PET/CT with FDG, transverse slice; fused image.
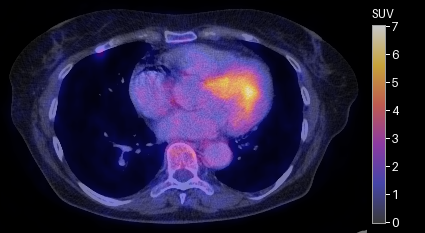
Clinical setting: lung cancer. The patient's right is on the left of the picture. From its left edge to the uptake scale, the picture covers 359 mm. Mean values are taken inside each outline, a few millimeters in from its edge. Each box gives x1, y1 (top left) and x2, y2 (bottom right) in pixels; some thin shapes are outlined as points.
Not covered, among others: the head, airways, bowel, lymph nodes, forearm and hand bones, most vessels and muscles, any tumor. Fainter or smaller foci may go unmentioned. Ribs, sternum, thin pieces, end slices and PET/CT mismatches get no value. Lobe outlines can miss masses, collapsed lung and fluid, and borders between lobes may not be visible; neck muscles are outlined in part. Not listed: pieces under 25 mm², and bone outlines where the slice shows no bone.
Thoracic level.
[{"structure": "left lower lobe", "location": "x1=216 y1=105 x2=301 y2=192", "uptake": "SUVmean about 0.5"}, {"structure": "right lower lobe", "location": "x1=55 y1=113 x2=166 y2=196", "uptake": "SUVmean about 0.6"}, {"structure": "right middle lobe", "location": "x1=55 y1=42 x2=148 y2=124", "uptake": "SUVmean about 0.4"}, {"structure": "left upper lobe", "location": "outline 247,42 265,46 288,60 297,79 301,105 272,110 276,99 272,66", "uptake": "SUVmean about 0.3"}, {"structure": "myocardium", "location": "outline 239,57 254,57 266,63 274,80 274,92 268,113 257,125 244,132 233,132 230,125 248,119 261,104 264,95 261,73 255,67 245,65 220,84 207,84 201,79 218,66", "uptake": "SUVmean about 2.6"}, {"structure": "left atrium", "location": "x1=158 y1=102 x2=229 y2=138", "uptake": "SUVmean about 2.0"}, {"structure": "right atrium", "location": "x1=127 y1=65 x2=171 y2=116", "uptake": "SUVmean about 1.8"}, {"structure": "left ventricle", "location": "x1=196 y1=66 x2=263 y2=124", "uptake": "SUVmean about 4.2"}, {"structure": "right ventricle", "location": "x1=159 y1=43 x2=240 y2=78", "uptake": "SUVmean about 1.4"}, {"structure": "aorta", "location": "x1=204 y1=142 x2=231 y2=167 and x1=175 y1=85 x2=183 y2=95", "uptake": "SUVmean about 2.1"}, {"structure": "left deep back muscles", "location": "x1=187 y1=190 x2=234 y2=209", "uptake": "SUVmean about 1.0"}, {"structure": "right deep back muscles", "location": "x1=138 y1=191 x2=178 y2=209", "uptake": "SUVmean about 0.8"}, {"structure": "sternum", "location": "x1=164 y1=31 x2=196 y2=41"}, {"structure": "vertebrae (parts of two levels)", "location": "x1=167 y1=143 x2=198 y2=173 and x1=152 y1=177 x2=212 y2=196 and x1=181 y1=194 x2=184 y2=202", "uptake": "SUVmean about 2.8"}, {"structure": "right ribs", "location": "x1=96 y1=40 x2=116 y2=52 and x1=59 y1=63 x2=72 y2=76 and x1=48 y1=99 x2=57 y2=118 and x1=53 y1=137 x2=61 y2=158 and x1=78 y1=182 x2=128 y2=204"}, {"structure": "left ribs", "location": "x1=245 y1=34 x2=257 y2=41 and x1=286 y1=56 x2=300 y2=70 and x1=301 y1=86 x2=309 y2=102 and x1=301 y1=119 x2=306 y2=139 and x1=252 y1=165 x2=292 y2=198"}]